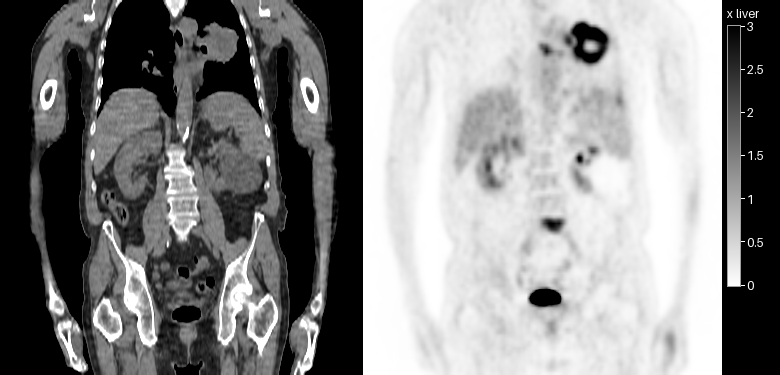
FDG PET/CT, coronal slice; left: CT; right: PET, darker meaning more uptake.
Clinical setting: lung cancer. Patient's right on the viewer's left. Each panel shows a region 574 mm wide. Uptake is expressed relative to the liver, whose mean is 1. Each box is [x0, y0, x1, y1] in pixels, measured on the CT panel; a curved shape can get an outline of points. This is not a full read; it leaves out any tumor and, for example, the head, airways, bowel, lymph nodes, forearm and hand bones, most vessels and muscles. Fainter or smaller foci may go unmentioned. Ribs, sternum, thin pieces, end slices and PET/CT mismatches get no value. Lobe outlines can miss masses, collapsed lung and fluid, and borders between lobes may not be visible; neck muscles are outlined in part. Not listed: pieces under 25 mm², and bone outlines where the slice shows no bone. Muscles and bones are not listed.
The plane lies in the middle of the trunk.
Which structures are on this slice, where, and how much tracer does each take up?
Right adrenal gland at [155, 122, 159, 124]. Left kidney [204, 141, 237, 193]: mean uptake 0.8 times the liver's. The right kidney is at [115, 131, 161, 199], mean uptake 1.4 times the liver's. Liver, [93, 87, 158, 174], here 1.0 times the whole liver's mean. The left lower lobe is at [197, 47, 260, 111] and [198, 28, 202, 30], mean uptake 0.5 times the liver's away from the focus. Right lower lobe outline 166,28 173,37 173,58 168,58 166,62 167,66 172,66 173,93 175,97 173,111 170,112 170,115 165,111 164,103 158,99 158,94 154,93 153,90 147,90 146,86 119,86 118,90 112,90 108,94 107,99 101,103 101,108 98,111 101,102 104,72 110,72 111,69 119,69 120,66 129,66 130,62 134,62 137,58 136,50 139,47 143,47 147,41 154,41 155,37 160,37: mean uptake 0.3 times the liver's. Right middle lobe at [103, 53, 136, 74]. Left upper lobe, [185, 0, 241, 27], mean uptake 0.2 times the liver's. Right upper lobe, [105, 0, 168, 55], mean uptake 0.2 times the liver's. The spleen is at [205, 94, 264, 158], mean uptake 0.8 times the liver's. Aorta, [176, 72, 192, 136] and [179, 19, 196, 46], mean uptake 0.7 times the liver's. The right iliac artery is at [154, 244, 158, 252]. Left iliac vein: [191, 225, 206, 240] and [211, 247, 218, 258]. Right iliac vein: outline 164,225 168,225 167,240 165,241 161,255 157,255 156,258 154,253 158,249.
On PET there is increased uptake at [214, 156, 219, 161] and [228, 150, 231, 152], in or next to the left kidney (brightest of these: peak above 3 times the liver's mean, the top of the scale). On PET there is increased uptake at [123, 162, 126, 171], in or next to the right kidney (peak uptake 2.3 times the liver's mean).
Increased uptake in the chest, left of the midline, next to the left lower lobe and the left upper lobe covers [200, 22, 245, 65] (peak above 3 times the liver's mean, the top of the scale). A focus of increased uptake lies at the edge of the spine, at [181, 219, 198, 230]; peak above 3 times the liver's mean, the top of the scale. There is a focus of increased uptake in the chest, near the midline (peak uptake 2.7 times the liver's mean), at [177, 44, 186, 55]. There is a focus of increased uptake at the edge of the left lower lobe (peak uptake 1.6 times the liver's mean), at [255, 97, 258, 102]. At the edge of a vertebra, degenerative change or muscle can take up FDG; infection, inflammation or a tumor can look the same.
There is also increased uptake at [166, 287, 197, 305] (peak above 3 times the liver's mean, the top of the scale).